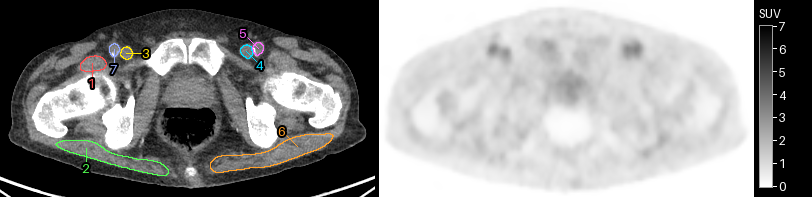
PET/CT with FDG, axial slice; left: CT; right: PET, darker meaning more uptake.
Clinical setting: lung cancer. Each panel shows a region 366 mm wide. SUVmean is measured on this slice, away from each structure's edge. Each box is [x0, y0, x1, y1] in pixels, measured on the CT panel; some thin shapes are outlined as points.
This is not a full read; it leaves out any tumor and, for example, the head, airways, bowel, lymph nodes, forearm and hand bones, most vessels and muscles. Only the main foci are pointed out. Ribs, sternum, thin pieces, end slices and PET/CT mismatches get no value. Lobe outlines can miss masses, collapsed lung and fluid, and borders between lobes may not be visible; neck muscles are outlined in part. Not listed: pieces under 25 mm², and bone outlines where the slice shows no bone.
Pelvis.
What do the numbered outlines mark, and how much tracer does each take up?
1: right iliopsoas, SUVmean 1.1
2: right gluteus maximus, SUVmean 1.1
3: right femoral vein
4: left femoral vein
5: left femoral artery
6: left gluteus maximus, SUVmean 1.1
7: right femoral artery
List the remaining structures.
Left iliopsoas: [269, 50, 295, 68]; SUVmean 1.2
Left ischium: [246, 98, 277, 147]; SUVmean 1.1
Left pubic bone: [189, 39, 222, 75]; SUVmean 1.5
Right ischium: [102, 97, 134, 148]; SUVmean 1.1
Right pubic bone: [147, 39, 185, 75]; SUVmean 1.8
Coccyx or lowest sacrum: [186, 168, 195, 175]
Left femur: [266, 71, 341, 127]; SUVmean 0.7
Right femur: [33, 73, 116, 137]; SUVmean 0.8